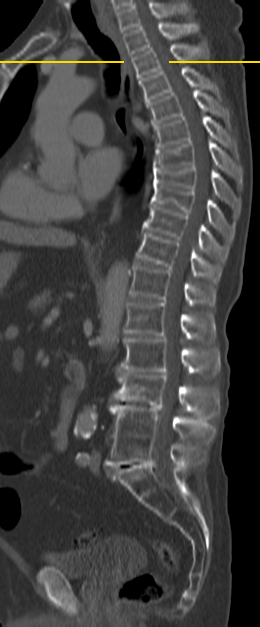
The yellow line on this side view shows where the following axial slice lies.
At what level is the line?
Level: T3.
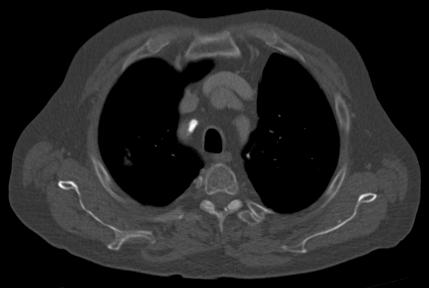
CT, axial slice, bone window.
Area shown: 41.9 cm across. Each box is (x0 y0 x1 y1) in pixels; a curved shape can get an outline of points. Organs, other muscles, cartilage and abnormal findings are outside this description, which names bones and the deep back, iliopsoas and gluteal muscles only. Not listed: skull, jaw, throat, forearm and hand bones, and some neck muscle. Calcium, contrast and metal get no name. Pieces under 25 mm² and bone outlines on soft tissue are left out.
The T3 vertebra is at (205 164 237 194) and (201 201 235 231). Part of T4: (238 210 255 225) and (228 199 240 208) and (187 213 197 217). Left rib 2: (284 45 304 61). The left rib 3 is at (336 96 349 132). The left rib 4 is at (322 167 344 206) and (246 201 268 221). Right rib 2 at (122 50 142 71). Right rib 3: outline 93,158 100,162 109,176 110,189 120,200 113,197 102,184 96,172. The right rib 4 is at (164 213 175 217). Sternum: (190 33 239 56). Left scapula at outline 368,192 374,193 376,197 372,201 361,203 351,219 336,229 309,238 304,245 305,251 297,251 300,243 307,237 333,227 338,220 343,221 348,218 354,211 358,197. Right scapula at outline 60,180 74,182 84,207 105,224 123,231 148,231 148,237 130,237 117,249 109,248 115,239 114,231 81,206 75,190 61,188 58,185. The left paraspinal muscles are at (227 219 260 245). The right paraspinal muscles are at (178 215 215 245).